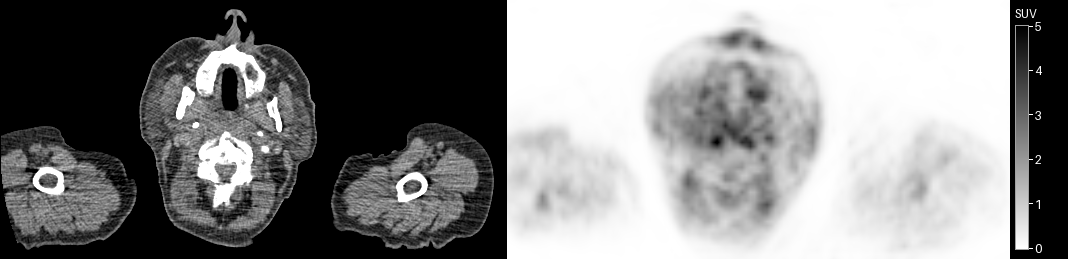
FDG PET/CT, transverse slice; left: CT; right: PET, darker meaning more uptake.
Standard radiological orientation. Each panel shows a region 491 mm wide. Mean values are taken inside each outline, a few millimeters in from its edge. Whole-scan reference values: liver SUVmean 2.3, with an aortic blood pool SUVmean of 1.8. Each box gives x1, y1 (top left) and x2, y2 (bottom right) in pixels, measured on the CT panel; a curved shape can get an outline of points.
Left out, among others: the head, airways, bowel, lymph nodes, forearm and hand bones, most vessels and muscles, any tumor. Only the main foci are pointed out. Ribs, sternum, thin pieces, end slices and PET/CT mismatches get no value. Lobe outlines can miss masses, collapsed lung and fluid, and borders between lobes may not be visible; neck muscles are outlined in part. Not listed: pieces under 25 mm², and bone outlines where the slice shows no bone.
Level of the upper cervical spine.
Structures:
- Left humerus: x1=396 y1=172 x2=427 y2=202; mean SUV 1.4
- Right humerus: x1=33 y1=167 x2=63 y2=195; mean SUV 1.0
- Cervical vertebrae (parts of three levels): x1=198 y1=139 x2=251 y2=184 and x1=200 y1=140 x2=214 y2=155 and x1=235 y1=140 x2=251 y2=156 and x1=261 y1=147 x2=268 y2=152 and x1=214 y1=184 x2=233 y2=206; mean SUV 1.5
A focus of increased uptake lies at the level of the upper neck, near the midline, next to the spine, at x1=202 y1=119 x2=246 y2=148; peak above the display maximum of SUV 5. Focal uptake at the level of the upper neck, left of the midline, in front of the spine, at x1=240 y1=88 x2=258 y2=101: SUV up to 4.1 here. A focus of increased uptake lies at the level of the upper neck, over 4 cm in front of the spine, near the midline, at x1=223 y1=36 x2=231 y2=42; SUV up to 3.6 here. There is a focus of increased uptake at the level of the upper neck, right of the midline, in front of the spine (SUV up to 3.4 here), at x1=195 y1=90 x2=201 y2=97. Uptake next to a vertebra can come from degenerative change or muscle, though infection, inflammation or a tumor can look alike.